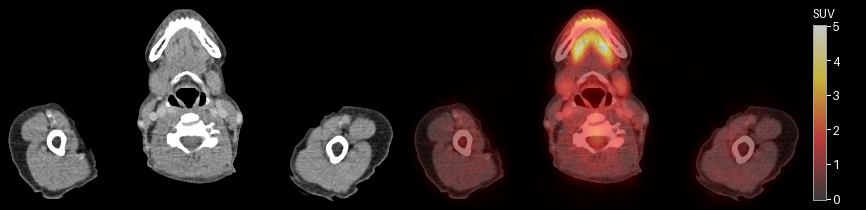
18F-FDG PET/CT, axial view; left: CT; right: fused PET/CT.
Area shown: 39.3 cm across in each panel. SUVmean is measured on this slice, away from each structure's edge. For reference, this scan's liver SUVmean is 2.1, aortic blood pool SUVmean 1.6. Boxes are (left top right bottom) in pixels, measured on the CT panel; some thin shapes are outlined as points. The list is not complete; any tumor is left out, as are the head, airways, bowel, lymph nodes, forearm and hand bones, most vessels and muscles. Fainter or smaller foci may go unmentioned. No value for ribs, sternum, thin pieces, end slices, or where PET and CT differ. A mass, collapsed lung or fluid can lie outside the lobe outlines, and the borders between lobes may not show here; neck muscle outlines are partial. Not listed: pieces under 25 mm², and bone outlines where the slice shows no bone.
Level of the middle cervical spine.
Structures:
Left deep back muscles (part): (200 156 208 164)
Left humerus: (327 135 347 162); SUVmean 0.8
Right humerus: (47 129 65 155); SUVmean 1.0
Cervical vertebrae (parts of two levels): (181 113 197 121) and outline 200,121 204,125 212,122 211,127 205,128 208,136 187,133 177,137 188,152 179,146 172,146 167,141 167,134 178,132 176,125 180,122 183,127 192,127 and (200 137 217 147)
Focal uptake at the level of the middle of the neck, over 4 cm in front of the spine, near the midline, at (167 32 204 60): peak above SUV 5, the top of the scale. There is a focus of increased uptake at the level of the middle of the neck, over 4 cm in front of the spine, near the midline (peak SUV 3.2 in this picture), at (173 18 193 22).